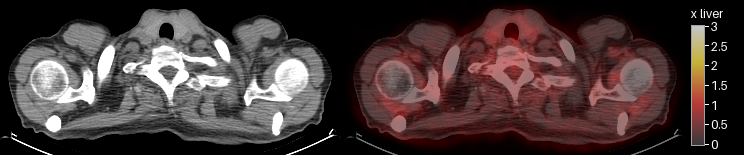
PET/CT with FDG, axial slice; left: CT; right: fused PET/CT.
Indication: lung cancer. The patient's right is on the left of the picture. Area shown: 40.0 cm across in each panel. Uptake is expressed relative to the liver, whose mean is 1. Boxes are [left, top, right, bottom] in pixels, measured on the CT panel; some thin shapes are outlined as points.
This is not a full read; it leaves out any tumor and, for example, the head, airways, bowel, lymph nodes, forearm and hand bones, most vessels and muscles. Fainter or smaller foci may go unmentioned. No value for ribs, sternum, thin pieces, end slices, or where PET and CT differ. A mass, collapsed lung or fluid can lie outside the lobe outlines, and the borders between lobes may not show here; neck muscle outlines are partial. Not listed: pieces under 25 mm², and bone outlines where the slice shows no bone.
The slice passes through the thoracic inlet.
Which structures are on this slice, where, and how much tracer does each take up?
| Structure | Location | Uptake |
|---|---|---|
| left lobe of the thyroid | [166, 20, 186, 39] | - |
| right lobe of the thyroid | [147, 20, 163, 38] | - |
| left paraspinal muscles | [176, 87, 198, 113] | about 0.5 x liver |
| right paraspinal muscles | [138, 84, 163, 109] | about 0.4 x liver |
| left clavicle | [215, 40, 229, 61] | - |
| right clavicle | [98, 47, 113, 80] | - |
| left humerus | [273, 59, 308, 97] | about 0.1 x liver |
| right humerus | [31, 60, 68, 101] | about 0.2 x liver |
| left scapula | [245, 80, 291, 104] and [272, 112, 282, 134] | about 0.4 x liver |
| right scapula | [57, 71, 94, 103] and [46, 116, 60, 131] | about 0.4 x liver |
| vertebrae (parts of three levels) | [152, 46, 172, 54] and outline 174,53 180,57 183,66 179,69 168,64 157,70 169,82 178,72 186,73 186,78 173,89 170,102 159,84 146,75 133,71 140,66 149,65 155,57 165,58 and [187, 78, 202, 89] | - |
| right rib | [123, 59, 147, 70] | - |
| left ribs | [186, 56, 216, 65] and [196, 74, 227, 86] | - |